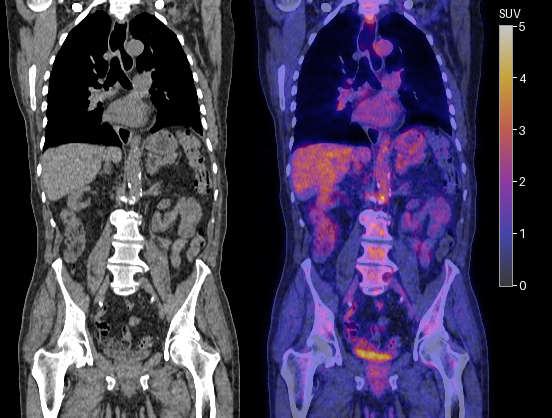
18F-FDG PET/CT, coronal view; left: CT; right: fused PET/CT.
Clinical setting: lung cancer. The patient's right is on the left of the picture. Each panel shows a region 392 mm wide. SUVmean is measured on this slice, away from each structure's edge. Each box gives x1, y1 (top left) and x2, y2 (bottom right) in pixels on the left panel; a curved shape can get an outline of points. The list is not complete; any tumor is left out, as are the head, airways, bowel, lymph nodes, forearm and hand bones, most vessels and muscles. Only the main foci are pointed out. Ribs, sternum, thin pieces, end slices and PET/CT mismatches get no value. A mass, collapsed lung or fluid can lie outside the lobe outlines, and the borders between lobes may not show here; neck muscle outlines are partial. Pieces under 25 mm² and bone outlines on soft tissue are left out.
The plane lies in the middle of the trunk.
Left adrenal gland: x1=145 y1=156 x2=155 y2=173. The right adrenal gland is at x1=99 y1=161 x2=110 y2=173. Urinary bladder x1=104 y1=351 x2=149 y2=359: peak SUV 4.6 in this picture. The right kidney is at x1=66 y1=186 x2=89 y2=211, SUVmean 2.4. Liver x1=42 y1=142 x2=106 y2=200 and x1=109 y1=148 x2=121 y2=160: SUVmean 2.5. The left lower lobe is at x1=153 y1=116 x2=183 y2=128 and x1=197 y1=129 x2=200 y2=132. Right lower lobe x1=43 y1=109 x2=120 y2=149: SUVmean 0.4. The right middle lobe is at x1=46 y1=101 x2=88 y2=128, SUVmean 0.5. The left upper lobe is at x1=130 y1=13 x2=201 y2=128, SUVmean 0.4. The right upper lobe is at x1=48 y1=11 x2=110 y2=108, SUVmean 0.4. Pancreas x1=156 y1=154 x2=176 y2=166: SUVmean 2.0. The stomach is at x1=146 y1=129 x2=176 y2=155, SUVmean 2.0. Left atrium, x1=109 y1=97 x2=144 y2=125, SUVmean 1.9. Aorta, x1=125 y1=135 x2=140 y2=198 and x1=127 y1=39 x2=143 y2=53, SUVmean 2.2. The left iliac vein is at outline 139,277 147,279 152,290 157,294 163,307 162,318 158,314 155,298 151,293 142,288. The right iliac vein is at x1=95 y1=277 x2=108 y2=301. Inferior vena cava at x1=103 y1=148 x2=111 y2=160. The portal and splenic vein is at x1=156 y1=157 x2=159 y2=162. Pulmonary artery x1=133 y1=77 x2=149 y2=87 and x1=93 y1=92 x2=111 y2=100: SUVmean 1.9. The left gluteus medius is at x1=203 y1=276 x2=226 y2=340, SUVmean 1.0. The right gluteus medius is at x1=24 y1=272 x2=56 y2=351, SUVmean 1.0. Left gluteus minimus x1=194 y1=292 x2=212 y2=344: SUVmean 0.7. Right gluteus minimus outline 57,294 61,294 63,298 65,309 63,327 56,342 47,348 42,348 51,335 56,321: SUVmean 0.8. Left iliopsoas outline 149,240 154,242 166,261 170,292 173,292 178,283 191,270 194,270 193,284 181,305 171,316 168,316 165,312 162,300 150,275 145,254: SUVmean 0.8. The right psoas is at x1=87 y1=223 x2=110 y2=291, SUVmean 0.8. Right iliopsoas, x1=62 y1=268 x2=89 y2=308, SUVmean 0.9. Left ilium and acetabulum outline 196,259 199,259 208,268 199,285 193,306 192,323 198,338 197,340 184,338 174,344 168,349 168,359 166,361 164,359 164,349 170,322 194,284 197,273: SUVmean 1.4. Left inferior pubic (ischiopubic) ramus: x1=141 y1=375 x2=148 y2=389. Right ilium and acetabulum outline 56,259 61,259 63,284 84,315 83,329 89,353 91,354 91,365 78,365 81,352 73,344 65,344 64,346 60,344 60,334 64,329 66,318 66,302 52,265 52,262: SUVmean 1.4. The right inferior pubic (ischiopubic) ramus is at x1=106 y1=377 x2=113 y2=389. Sacrum at x1=114 y1=289 x2=134 y2=295. The left clavicle is at x1=155 y1=0 x2=162 y2=8. The right clavicle is at x1=72 y1=4 x2=81 y2=12. The left femur is at x1=170 y1=337 x2=218 y2=417, SUVmean 0.9. Right femur, x1=32 y1=341 x2=82 y2=417, SUVmean 0.9. The right humerus is at x1=27 y1=0 x2=51 y2=12, SUVmean 0.6. Right scapula: x1=29 y1=64 x2=34 y2=110. The vertebrae (parts of six levels) are at x1=109 y1=0 x2=130 y2=12 and x1=115 y1=13 x2=124 y2=18 and x1=119 y1=210 x2=132 y2=216 and x1=115 y1=219 x2=140 y2=239 and x1=112 y1=242 x2=140 y2=263 and x1=109 y1=264 x2=141 y2=286, SUVmean 2.2. Right ribs: outline 94,0 105,0 105,1 103,1 102,2 102,3 97,3 96,4 96,5 92,5 91,6 90,6 89,7 89,10 88,10 87,11 87,12 85,15 85,16 84,16 83,17 83,18 81,18 80,19 80,20 79,20 77,22 77,23 75,23 75,22 76,21 76,19 77,19 78,18 78,17 80,14 80,13 82,13 83,12 83,11 85,11 86,10 86,9 87,9 88,8 88,7 89,7 90,6 91,6 92,5 92,2 93,2 94,1 and x1=60 y1=34 x2=66 y2=44 and x1=49 y1=56 x2=54 y2=63 and x1=45 y1=71 x2=48 y2=80 and x1=43 y1=86 x2=47 y2=95 and x1=42 y1=101 x2=45 y2=111 and x1=43 y1=118 x2=47 y2=126 and x1=40 y1=137 x2=44 y2=147 and x1=37 y1=163 x2=40 y2=175 and x1=42 y1=191 x2=44 y2=200 and x1=50 y1=217 x2=54 y2=226. The left ribs are at x1=133 y1=0 x2=137 y2=3 and x1=155 y1=13 x2=166 y2=23 and x1=177 y1=36 x2=183 y2=44 and x1=186 y1=56 x2=191 y2=65 and x1=192 y1=73 x2=197 y2=81 and x1=197 y1=88 x2=201 y2=96 and x1=200 y1=105 x2=204 y2=113 and x1=202 y1=118 x2=206 y2=128 and x1=207 y1=139 x2=211 y2=149 and x1=213 y1=163 x2=216 y2=171 and x1=215 y1=189 x2=217 y2=198.
Increased uptake in or close to the urinary bladder lies at x1=108 y1=351 x2=138 y2=357; peak SUV 4.6 in this picture.